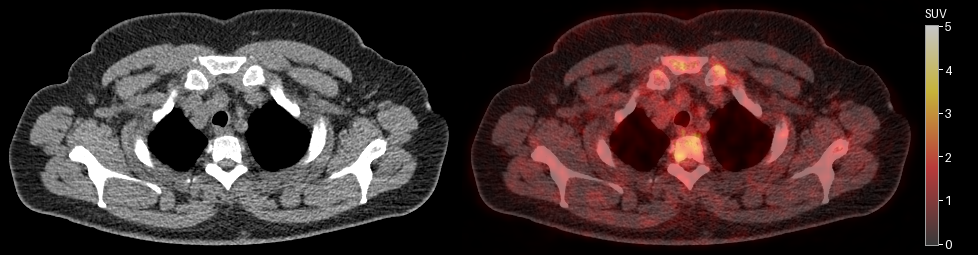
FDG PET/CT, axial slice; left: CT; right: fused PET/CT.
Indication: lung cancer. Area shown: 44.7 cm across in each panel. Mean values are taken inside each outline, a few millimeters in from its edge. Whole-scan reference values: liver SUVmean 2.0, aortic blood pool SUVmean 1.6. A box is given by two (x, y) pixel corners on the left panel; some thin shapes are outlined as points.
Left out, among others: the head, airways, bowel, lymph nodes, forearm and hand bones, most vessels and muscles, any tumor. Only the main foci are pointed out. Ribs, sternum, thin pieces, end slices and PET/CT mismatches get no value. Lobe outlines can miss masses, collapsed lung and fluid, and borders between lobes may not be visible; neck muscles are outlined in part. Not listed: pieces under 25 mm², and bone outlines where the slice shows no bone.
Level of the thoracic inlet.
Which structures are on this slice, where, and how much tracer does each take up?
Outlined structures:
- Left upper lobe: (246, 105)-(307, 170); SUVmean about 0.4, well below the liver
- Right upper lobe: (149, 109)-(205, 168); SUVmean about 0.5, well below the liver
- Left deep back muscles: (233, 175)-(265, 204); SUVmean about 0.7
- Right deep back muscles: (188, 177)-(222, 205); SUVmean about 0.7
- Left clavicle: (242, 64)-(267, 86); SUVmean about 1.7
- Right clavicle: (183, 69)-(207, 90); SUVmean about 1.7
- Left scapula: outline (375, 139) (383, 140) (386, 148) (369, 164) (372, 179) (366, 200) (362, 202) (361, 186) (354, 174) (329, 177) (355, 160); SUVmean about 1.2
- Right scapula: outline (77, 145) (86, 148) (111, 170) (141, 182) (108, 177) (102, 187) (104, 205) (100, 206) (88, 168) (69, 156) and (143, 181)-(159, 192); SUVmean about 1.2
- Sternum: (199, 56)-(245, 74)
- Vertebra: (213, 135)-(241, 162) and (206, 165)-(247, 187); SUVmean about 2.3
- Right ribs: (153, 100)-(172, 122) and (136, 142)-(152, 165)
- Left ribs: (271, 91)-(299, 116) and (305, 123)-(325, 162)